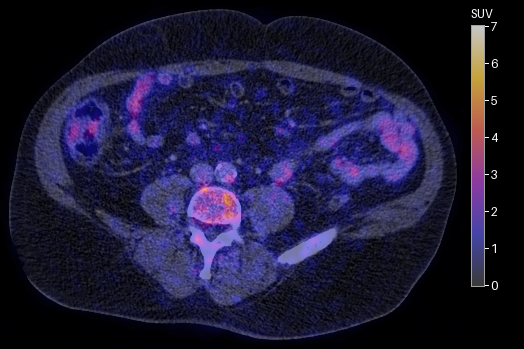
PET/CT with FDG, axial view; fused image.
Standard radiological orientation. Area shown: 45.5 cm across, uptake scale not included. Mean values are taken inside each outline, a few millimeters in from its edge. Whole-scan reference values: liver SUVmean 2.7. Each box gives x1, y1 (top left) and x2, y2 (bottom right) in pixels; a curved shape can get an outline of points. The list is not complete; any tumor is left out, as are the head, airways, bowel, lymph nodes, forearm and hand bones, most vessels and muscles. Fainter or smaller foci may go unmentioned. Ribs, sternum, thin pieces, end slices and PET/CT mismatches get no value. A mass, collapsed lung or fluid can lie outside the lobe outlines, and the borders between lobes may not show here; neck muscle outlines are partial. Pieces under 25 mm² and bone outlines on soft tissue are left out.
Lower abdomen, at the iliac crests.
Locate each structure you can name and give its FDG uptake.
Aorta, x1=216 y1=163 x2=236 y2=182, mean SUV 1.7, below the liver. IVC, x1=190 y1=163 x2=212 y2=182, mean SUV 1.6, below the liver. Left paraspinal muscles x1=214 y1=247 x2=275 y2=302: mean SUV 0.9. The right paraspinal muscles are at x1=137 y1=235 x2=199 y2=293, mean SUV 0.8. The left psoas muscle is at x1=248 y1=186 x2=292 y2=233, mean SUV 1.1. The right psoas muscle is at x1=143 y1=175 x2=187 y2=220, mean SUV 0.9. The left iliac bone is at outline 333,227 336,227 335,237 315,253 298,262 277,262 283,252, mean SUV 1.3. Vertebra x1=188 y1=187 x2=239 y2=226 and outline 191,229 202,234 208,243 219,235 235,232 229,245 220,246 213,254 209,277 200,276 205,257 200,247 191,242: mean SUV 2.7.